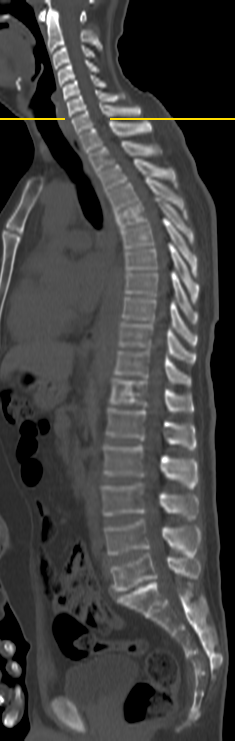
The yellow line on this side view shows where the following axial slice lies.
The line crosses the C7 vertebral body.
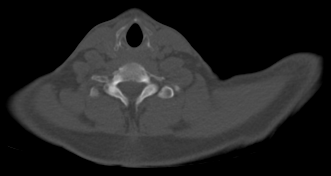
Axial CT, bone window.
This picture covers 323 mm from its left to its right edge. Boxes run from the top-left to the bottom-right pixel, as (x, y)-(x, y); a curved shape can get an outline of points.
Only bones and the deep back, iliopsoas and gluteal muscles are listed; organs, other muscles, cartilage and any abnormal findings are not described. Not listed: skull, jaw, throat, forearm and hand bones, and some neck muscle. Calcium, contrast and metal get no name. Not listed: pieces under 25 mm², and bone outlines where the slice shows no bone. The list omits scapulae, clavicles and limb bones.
[{"structure": "C7 vertebra", "location": "outline (125, 65) (140, 65) (150, 74) (164, 79) (158, 81) (154, 76) (149, 77) (149, 84) (157, 86) (157, 90) (145, 96) (137, 108) (136, 99) (146, 82) (121, 81) (115, 85) (126, 97) (125, 105) (120, 98) (105, 91) (104, 82) (91, 78) (104, 75) (110, 80) (113, 72)"}, {"structure": "part of T1", "location": "(159, 86)-(172, 98) and (91, 88)-(97, 94)"}, {"structure": "left deep back muscles (part)", "location": "(141, 100)-(172, 133)"}, {"structure": "right deep back muscles (part)", "location": "(91, 97)-(123, 128)"}]